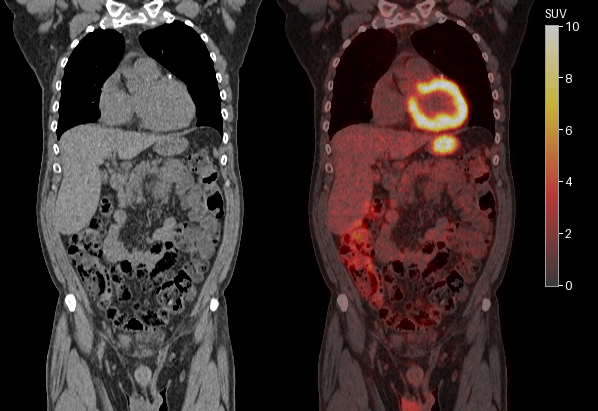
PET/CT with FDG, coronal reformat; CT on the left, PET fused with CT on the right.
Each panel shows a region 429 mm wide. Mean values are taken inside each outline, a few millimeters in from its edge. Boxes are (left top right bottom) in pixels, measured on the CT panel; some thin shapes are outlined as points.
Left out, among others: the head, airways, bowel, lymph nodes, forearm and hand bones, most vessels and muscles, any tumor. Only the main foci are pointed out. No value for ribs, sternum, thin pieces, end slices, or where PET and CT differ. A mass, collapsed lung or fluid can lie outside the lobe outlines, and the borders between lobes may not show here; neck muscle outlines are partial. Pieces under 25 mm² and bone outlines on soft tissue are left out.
The plane lies in the middle of the trunk.
Anatomy and uptake:
- Gallbladder: (101 171 106 181)
- Liver: (53 124 162 234); SUVmean 1.9 away from the focus
- Left lower lobe: (197 109 221 134); SUVmean 0.4
- Right lower lobe: outline 84,118 94,119 88,123 76,123 75,125 71,125 70,127 62,130 59,136 57,136 57,126 70,124 71,122 83,120
- Right middle lobe: (57 75 107 125); SUVmean 0.4
- Left upper lobe: (139 23 220 115); SUVmean 0.5
- Right upper lobe: (61 30 124 83); SUVmean 0.5
- Pancreas: outline 148,160 159,160 156,163 155,172 145,174 141,178 138,189 133,191 133,200 130,204 121,207 118,202 118,191 125,189 129,175 137,163; SUVmean 1.9
- Spleen: (214 148 216 155)
- Stomach: (153 133 187 155); SUVmean 7.2
- Myocardium: outline 162,77 176,79 185,84 195,103 195,115 191,123 186,127 176,128 175,130 156,130 155,128 146,127 137,113 136,99 138,98 155,124 177,126 186,121 190,107 186,96 177,85 168,83 154,93 148,91 147,83; SUVmean 8.5
- Right atrium: (98 71 131 125); SUVmean 1.4
- Left ventricle: (137 84 189 125); SUVmean 4.4
- Right ventricle: (131 98 136 112)
- Aorta: (122 68 138 93)
- Right external iliac or femoral artery: (98 342 103 357)
- Portal and splenic vein: (107 154 112 157)
- Main pulmonary artery: (136 58 159 82); SUVmean 1.1
- Left iliopsoas: (196 315 207 339)
- Right iliopsoas: (75 312 91 350); SUVmean 0.5
- Left ilium: (210 298 216 309)
- Right ilium: (65 295 74 311); SUVmean 0.8
- Left clavicle: (144 0 161 16); SUVmean 1.2
- Right clavicle: (106 0 124 16); SUVmean 1.2
- Sternum: (115 11 147 27)
- Right ribs: (100 21 103 29) and (87 26 93 31) and (71 39 77 48) and (61 58 66 67) and (56 81 60 89) and (53 101 58 112) and (51 122 56 130) and (54 145 58 153) and (53 163 59 172)
- Left ribs: (164 13 173 23) and (184 21 192 27) and (200 34 206 42) and (210 53 214 61) and (215 73 220 82) and (220 90 225 100) and (221 109 227 119) and (223 133 227 142) and (221 156 225 164)
A focus of increased uptake lies at the edge of the liver, at (82 221 91 228); peak SUV 4.4 in this picture.
Further areas of uptake in the abdomen or pelvis: (80 231 91 241) and (95 208 99 213); highest among them: peak SUV 5.1 in this picture.